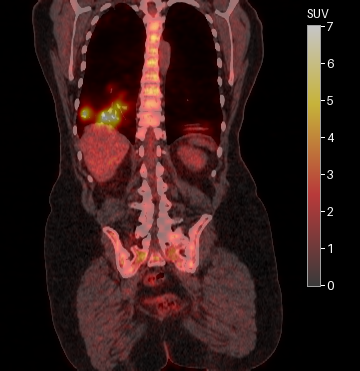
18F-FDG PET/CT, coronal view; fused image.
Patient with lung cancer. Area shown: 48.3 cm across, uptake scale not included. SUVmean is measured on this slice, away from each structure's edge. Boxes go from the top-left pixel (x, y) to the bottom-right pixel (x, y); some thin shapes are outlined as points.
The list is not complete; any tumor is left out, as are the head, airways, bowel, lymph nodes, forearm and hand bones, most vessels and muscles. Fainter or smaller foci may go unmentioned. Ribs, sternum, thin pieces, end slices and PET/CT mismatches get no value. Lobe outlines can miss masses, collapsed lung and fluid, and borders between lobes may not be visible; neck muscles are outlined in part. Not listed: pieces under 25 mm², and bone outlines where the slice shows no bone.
The plane lies in the back part of the trunk.
Left kidney, (177, 144) to (206, 170), SUVmean about 1.8, similar to the liver. The liver is at (81, 124) to (129, 181), SUVmean about 2.1. Left lower lobe, (163, 32) to (222, 141), SUVmean about 0.4, well below the liver. Right lower lobe (79, 30) to (143, 110) and (119, 114) to (134, 141) and (76, 114) to (89, 132): SUVmean about 0.5, well below the liver. The left upper lobe is at (164, 4) to (211, 38), SUVmean about 0.3, well below the liver. Right upper lobe, (94, 4) to (144, 42), SUVmean about 0.4, well below the liver. Spleen: (189, 137) to (214, 149). The aorta is at (158, 41) to (171, 78), SUVmean about 1.4, below the liver. The left gluteus maximus is at (186, 249) to (253, 353), SUVmean about 0.6. The right gluteus maximus is at (78, 257) to (136, 368), SUVmean about 0.7. Left gluteus medius, (200, 223) to (216, 259), SUVmean about 0.7. The right gluteus medius is at (99, 232) to (113, 261), SUVmean about 0.9. The right psoas is at (130, 182) to (133, 186). Left ilium (185, 214) to (211, 273): SUVmean about 2.2. The right ilium is at outline (103, 227) (110, 227) (115, 230) (119, 243) (127, 253) (127, 269) (129, 270) (127, 276) (122, 276) (117, 269) (114, 244) (103, 231), SUVmean about 2.5. Sacrum, (147, 227) to (188, 271) and (128, 232) to (149, 274) and (135, 232) to (138, 237), SUVmean about 2.8. The left scapula is at outline (229, 0) (237, 0) (228, 15) (233, 73) (231, 83) (229, 83) (229, 28) (225, 19) (220, 14) (216, 14) (216, 9) (221, 13) (226, 10), SUVmean about 0.9. The right scapula is at outline (70, 0) (75, 0) (81, 7) (89, 7) (88, 10) (77, 15) (74, 24) (71, 80) (68, 76) (68, 67) (75, 13), SUVmean about 0.9. The vertebrae (parts of 17 levels) are at (140, 0) to (148, 5) and (151, 0) to (159, 3) and (155, 2) to (164, 16) and (140, 4) to (150, 18) and (146, 19) to (162, 31) and (145, 32) to (159, 44) and (144, 45) to (157, 55) and (144, 56) to (157, 65) and (144, 64) to (157, 68) and (141, 69) to (159, 81) and (140, 84) to (160, 96) and (139, 97) to (160, 111) and (139, 112) to (159, 125) and (138, 127) to (145, 140) and (154, 127) to (160, 138) and (139, 146) to (143, 155) and (157, 146) to (159, 155) and (157, 163) to (162, 175) and (140, 165) to (145, 175) and (158, 178) to (166, 194) and (138, 180) to (150, 196) and (130, 195) to (152, 218) and (160, 195) to (170, 213) and (139, 210) to (151, 235) and (158, 212) to (181, 229), SUVmean about 3.0. Right ribs: (100, 4) to (108, 10) and (132, 6) to (137, 10) and (91, 17) to (96, 25) and (86, 32) to (90, 40) and (81, 45) to (85, 53) and (81, 62) to (84, 70) and (78, 79) to (82, 87) and (75, 99) to (78, 110) and (73, 126) to (75, 134) and (78, 152) to (80, 158) and (87, 176) to (91, 181). Left ribs: (167, 0) to (198, 6) and (205, 15) to (211, 23) and (212, 30) to (215, 36) and (215, 43) to (218, 50) and (217, 58) to (221, 66) and (218, 77) to (221, 85) and (219, 96) to (223, 106) and (161, 116) to (163, 121) and (222, 122) to (225, 130) and (160, 131) to (165, 140) and (217, 146) to (221, 155) and (212, 171) to (215, 175).
Focal uptake in the right lung field, in or next to the right lower lobe, at (96, 96) to (128, 126): peak over SUV 7, where the scale ends. Focal uptake in the right lung field, in or next to the right lower lobe, at (79, 105) to (95, 119): peak SUV 6.6 in this picture.